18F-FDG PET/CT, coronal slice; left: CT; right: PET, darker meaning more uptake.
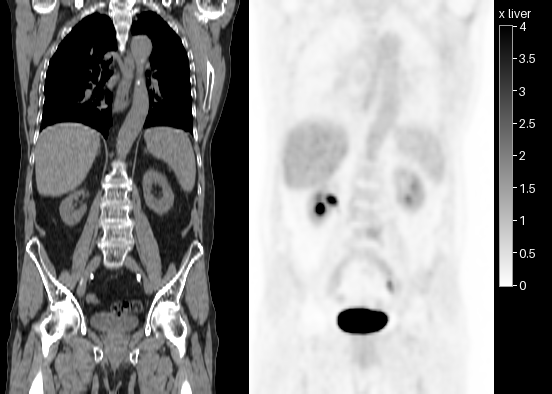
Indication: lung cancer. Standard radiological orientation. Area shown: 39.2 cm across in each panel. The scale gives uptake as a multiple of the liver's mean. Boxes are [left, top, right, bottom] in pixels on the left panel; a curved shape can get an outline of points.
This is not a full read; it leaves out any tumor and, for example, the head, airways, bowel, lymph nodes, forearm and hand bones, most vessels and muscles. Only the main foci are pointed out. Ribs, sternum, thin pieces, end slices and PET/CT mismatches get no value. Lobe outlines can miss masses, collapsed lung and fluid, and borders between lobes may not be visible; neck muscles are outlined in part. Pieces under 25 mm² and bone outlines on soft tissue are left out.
The plane lies in the middle of the trunk.
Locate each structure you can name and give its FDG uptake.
Structures:
Right adrenal gland: [97, 147, 99, 155]
Urinary bladder: [90, 313, 137, 330]; peak over 4 x liver, where the scale ends
Left kidney: [142, 169, 173, 215]
Right kidney: [59, 191, 86, 224]; mean uptake 1.6 times the liver's
Liver: [35, 122, 99, 196]; here 1.0 times the whole liver's mean
Left lower lobe: [144, 63, 192, 130]; mean uptake 0.3 times the liver's
Right lower lobe: [40, 78, 111, 137]; mean uptake 0.3 times the liver's
Left upper lobe: [131, 13, 188, 74]; mean uptake 0.2 times the liver's
Right upper lobe: [45, 13, 116, 87]; mean uptake 0.2 times the liver's
Spleen: [144, 125, 196, 190]; mean uptake 0.7 times the liver's
Aorta: [117, 34, 152, 158]; mean uptake 0.8 times the liver's
Right iliac artery: [80, 278, 83, 284]
Left iliac vein: [124, 256, 138, 271] and [144, 278, 152, 293]; mean uptake 0.8 times the liver's
Right iliac vein: [83, 256, 100, 277] and [77, 281, 84, 296]; mean uptake 0.7 times the liver's
Left gluteus medius: [194, 260, 206, 312]; mean uptake 0.4 times the liver's
Right gluteus medius: [18, 256, 33, 315]; mean uptake 0.3 times the liver's
Left gluteus minimus: [183, 269, 196, 318]; mean uptake 0.3 times the liver's
Right gluteus minimus: [32, 266, 44, 312]; mean uptake 0.3 times the liver's
Left iliopsoas: outline 135,191 138,197 139,209 146,219 155,241 160,263 160,274 166,275 169,266 175,266 177,269 183,256 187,253 182,268 160,290 155,290 150,278 147,277 137,249 136,222 134,218 135,203 133,199 and [175, 350, 180, 359]; mean uptake 0.4 times the liver's
Right iliopsoas: outline 94,200 97,200 97,215 95,222 96,237 94,238 93,249 85,271 77,278 71,290 67,290 63,284 59,284 53,274 50,274 44,262 44,256 53,266 57,275 71,271 73,256 and [48, 347, 53, 355]; mean uptake 0.3 times the liver's
Left ilium and acetabulum: outline 194,241 200,244 202,252 198,259 193,260 188,269 179,294 179,309 177,312 172,312 171,309 163,309 152,322 150,334 145,334 147,316 156,294 162,288 165,288 169,281 183,268 190,255; mean uptake 0.4 times the liver's
Left inferior pubic (ischiopubic) ramus: [129, 347, 138, 365]
Right ilium and acetabulum: outline 32,238 36,238 38,241 39,255 47,271 53,275 59,285 62,285 72,294 80,306 83,324 85,325 85,334 81,334 80,325 71,312 64,312 63,309 60,312 53,312 51,309 51,300 43,284 43,278 32,256 26,252 26,244; mean uptake 0.2 times the liver's
Right inferior pubic (ischiopubic) ramus: [93, 347, 102, 362]
Left clavicle: [163, 0, 170, 5]
Right clavicle: [76, 0, 82, 8]
Left femur: [151, 310, 186, 359] and [181, 375, 190, 393]; mean uptake 0.2 times the liver's
Right femur: [37, 310, 79, 359] and [29, 366, 42, 393]; mean uptake 0.1 times the liver's
Left humerus: [196, 0, 226, 18]; mean uptake 0.2 times the liver's
Right humerus: [32, 0, 55, 12]; mean uptake 0.1 times the liver's
Left scapula: [204, 63, 213, 105] and [195, 13, 208, 24] and [177, 0, 182, 2]
Vertebrae (parts of 10 levels): [109, 0, 135, 15] and [113, 13, 131, 27] and [116, 25, 128, 40] and [120, 38, 125, 49] and [114, 163, 123, 165] and [106, 166, 130, 183] and [103, 184, 130, 202] and [100, 203, 130, 224] and [102, 225, 133, 243] and [99, 244, 129, 265]; mean uptake 0.6 times the liver's
Right ribs: [81, 3, 103, 18] and [62, 28, 70, 37] and [51, 47, 56, 52] and [44, 59, 47, 68] and [41, 72, 44, 80] and [39, 84, 42, 93] and [39, 97, 43, 105] and [37, 113, 41, 124] and [34, 131, 37, 143] and [29, 153, 33, 162] and [29, 184, 31, 190]
Left ribs: [143, 0, 158, 12] and [169, 25, 177, 33] and [183, 41, 187, 46] and [188, 53, 192, 58] and [190, 66, 194, 71] and [191, 78, 195, 83] and [191, 91, 195, 99] and [192, 106, 195, 118] and [194, 128, 196, 140] and [197, 156, 200, 165] and [198, 188, 200, 193]
Increased uptake in or close to the right kidney lies at [65, 194, 76, 215] and [76, 194, 88, 205]; brightest of these: peak over 4 x liver, where the scale ends.